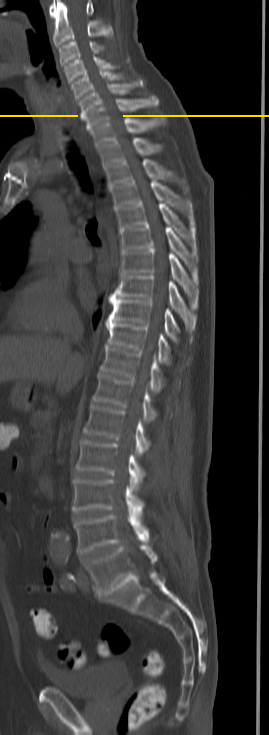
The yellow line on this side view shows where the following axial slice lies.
Level: C7.
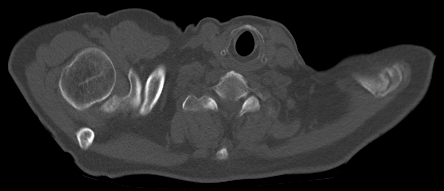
Axial CT, bone window.
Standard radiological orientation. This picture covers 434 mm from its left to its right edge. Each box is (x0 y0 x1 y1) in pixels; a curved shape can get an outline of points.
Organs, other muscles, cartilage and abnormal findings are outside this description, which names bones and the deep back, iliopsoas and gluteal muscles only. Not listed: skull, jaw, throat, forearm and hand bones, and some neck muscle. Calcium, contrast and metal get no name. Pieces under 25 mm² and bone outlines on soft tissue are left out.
[{"structure": "C7 vertebra", "location": "(210 72 254 99) and (237 96 259 117) and (257 92 269 100)"}, {"structure": "part of T1", "location": "(183 95 217 109) and (217 147 226 159) and (244 100 254 102)"}, {"structure": "left clavicle", "location": "(358 65 401 95)"}, {"structure": "right clavicle", "location": "(134 66 164 116)"}, {"structure": "right humerus", "location": "(58 48 115 110)"}, {"structure": "right scapula", "location": "(99 70 143 114) and (75 127 94 148)"}, {"structure": "left deep back muscles (part)", "location": "(235 115 265 149)"}, {"structure": "right deep back muscles (part)", "location": "(189 113 219 148)"}]